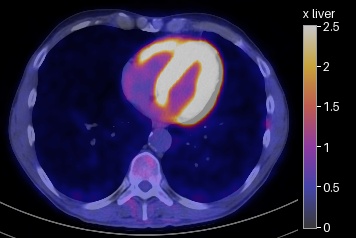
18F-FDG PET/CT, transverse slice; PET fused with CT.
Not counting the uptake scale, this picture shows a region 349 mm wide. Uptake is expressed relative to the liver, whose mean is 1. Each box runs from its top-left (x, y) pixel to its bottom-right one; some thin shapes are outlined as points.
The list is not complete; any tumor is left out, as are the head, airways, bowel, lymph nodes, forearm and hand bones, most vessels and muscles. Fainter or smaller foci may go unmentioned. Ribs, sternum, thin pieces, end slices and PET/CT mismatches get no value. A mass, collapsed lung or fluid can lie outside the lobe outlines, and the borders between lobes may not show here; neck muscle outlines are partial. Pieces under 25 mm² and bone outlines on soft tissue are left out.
Thoracic level.
Structures:
- Left lower lobe: (163, 84) to (265, 201); mean uptake 0.3 times the liver's
- Right lower lobe: (33, 87) to (150, 201); mean uptake 0.2 times the liver's
- Right middle lobe: (38, 26) to (153, 98); mean uptake 0.2 times the liver's
- Left upper lobe: (204, 33) to (263, 98); mean uptake 0.3 times the liver's
- Myocardium: outline (198, 45) (210, 47) (218, 55) (220, 80) (210, 104) (199, 114) (187, 118) (182, 114) (199, 105) (211, 87) (214, 65) (210, 56) (204, 52) (197, 53) (162, 91) (159, 83) (186, 52); peak above 2.5 times the liver's mean, the top of the scale
- Left atrium: (148, 94) to (181, 120); mean uptake 1.6 times the liver's
- Right atrium: (118, 59) to (158, 108); mean uptake 0.8 times the liver's
- Left ventricle: (163, 53) to (213, 113); mean uptake 2.2 times the liver's
- Right ventricle: (139, 37) to (197, 83); mean uptake 1.9 times the liver's
- Aorta: (148, 129) to (172, 152); mean uptake 0.5 times the liver's
- Left deep back muscles: (148, 200) to (190, 219); mean uptake 0.5 times the liver's
- Right deep back muscles: (105, 199) to (140, 218); mean uptake 0.6 times the liver's
- Sternum: (142, 23) to (159, 31)
- Vertebrae (parts of two levels): (117, 152) to (172, 205) and (142, 204) to (146, 219); mean uptake 0.8 times the liver's
- Right ribs: (33, 50) to (45, 68) and (28, 90) to (35, 107) and (28, 126) to (34, 145) and (37, 168) to (57, 195) and outline (126, 178) (129, 182) (127, 187) (109, 203) (97, 208) (85, 207) (87, 204) (102, 200) (114, 193)
- Left ribs: (236, 41) to (242, 46) and (258, 59) to (269, 77) and (266, 96) to (273, 113) and (263, 130) to (269, 146) and (242, 167) to (258, 189) and (161, 180) to (166, 188) and (176, 196) to (207, 208)